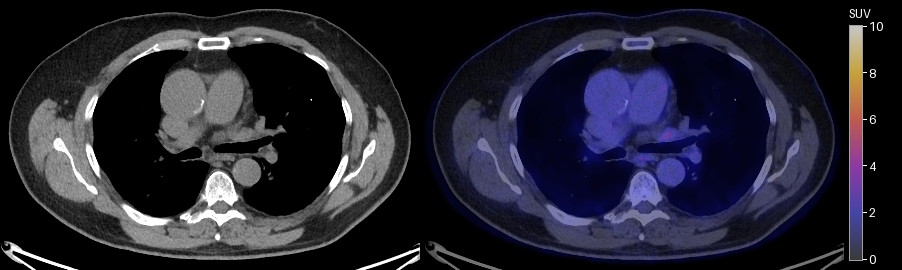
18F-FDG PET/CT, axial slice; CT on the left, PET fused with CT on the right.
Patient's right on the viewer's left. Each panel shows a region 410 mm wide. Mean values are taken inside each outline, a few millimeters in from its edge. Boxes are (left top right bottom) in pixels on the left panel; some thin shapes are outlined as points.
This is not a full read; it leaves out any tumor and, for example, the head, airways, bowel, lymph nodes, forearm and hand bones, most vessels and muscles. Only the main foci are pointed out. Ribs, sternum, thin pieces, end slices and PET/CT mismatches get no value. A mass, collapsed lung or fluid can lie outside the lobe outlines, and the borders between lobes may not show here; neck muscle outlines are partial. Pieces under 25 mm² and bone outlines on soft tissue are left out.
Chest.
| Structure | Location | Uptake |
|---|---|---|
| lower lobe of the left lung | (244 152 334 214) | mean SUV 0.8 |
| lower lobe of the right lung | outline 194,161 202,161 208,167 193,204 174,214 157,216 161,209 174,202 | - |
| upper lobe of the left lung | (229 44 345 171) | mean SUV 0.6 |
| upper lobe of the right lung | (94 51 193 216) | mean SUV 0.6 |
| aorta | (163 72 203 116) and (232 158 260 187) | mean SUV 1.9 |
| pulmonary artery | (204 73 241 125) and (179 126 201 145) and (268 152 276 160) | mean SUV 1.9 |
| left paraspinal muscles | (223 221 263 241) | mean SUV 0.7 |
| right paraspinal muscles | (176 220 214 240) | mean SUV 0.8 |
| left scapula | (345 141 374 180) | - |
| right scapula | outline 57,138 63,142 76,170 88,184 94,187 95,193 90,191 77,178 69,157 63,151 54,147 54,141 | - |
| sternum | (198 37 228 49) | - |
| vertebra | (205 172 235 207) and (188 209 249 224) | mean SUV 1.7 |
| right ribs | (128 45 157 64) and (85 97 96 120) and (87 146 99 177) and outline 125,206 150,218 171,220 163,224 144,224 135,220 126,211 and (180 212 189 219) | - |
| left ribs | (308 55 328 70) and (342 101 351 124) and (328 158 346 193) | - |